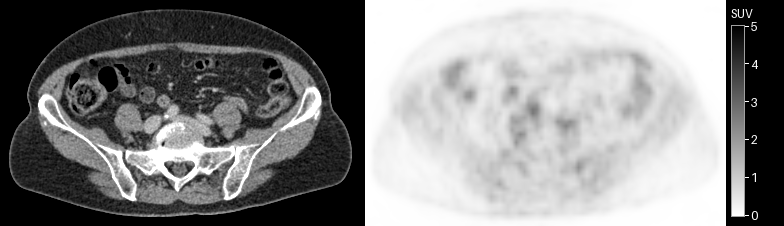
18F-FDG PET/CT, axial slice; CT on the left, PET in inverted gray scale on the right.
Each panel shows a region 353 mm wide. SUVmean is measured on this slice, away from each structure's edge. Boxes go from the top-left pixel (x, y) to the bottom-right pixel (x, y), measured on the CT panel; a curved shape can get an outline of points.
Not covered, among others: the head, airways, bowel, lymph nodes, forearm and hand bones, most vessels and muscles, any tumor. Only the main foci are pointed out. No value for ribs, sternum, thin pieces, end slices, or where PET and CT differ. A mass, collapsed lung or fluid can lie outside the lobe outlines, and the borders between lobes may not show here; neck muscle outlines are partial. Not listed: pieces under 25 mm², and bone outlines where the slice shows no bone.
Pelvic level.
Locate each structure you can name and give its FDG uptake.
Outlined structures:
Left iliac artery: (197, 114) to (213, 123)
Right common iliac artery: (164, 104) to (178, 117)
Left iliac vein: outline (180, 115) (206, 124) (212, 130) (212, 133) (209, 136) (200, 134) (192, 126) (176, 119)
Right common iliac vein: (144, 115) to (159, 133)
Left deep back muscles: (182, 180) to (218, 203); SUVmean 0.9
Right deep back muscles: (139, 178) to (172, 202); SUVmean 0.8
Left gluteus maximus: (247, 169) to (272, 188)
Right gluteus maximus: (85, 172) to (113, 196); SUVmean 0.6
Left gluteus medius: (254, 117) to (315, 171); SUVmean 0.7
Right gluteus medius: outline (47, 124) (86, 144) (106, 163) (109, 173) (60, 153) (43, 131); SUVmean 0.6
Left iliacus: outline (296, 103) (298, 108) (295, 114) (272, 133) (253, 142) (240, 142) (239, 138) (247, 130) (267, 126); SUVmean 0.6
Left psoas: (213, 103) to (239, 133); SUVmean 0.8
Right psoas: (116, 104) to (141, 133); SUVmean 0.8
Right iliacus: outline (68, 120) (90, 129) (103, 130) (115, 145) (107, 145) (91, 139) (86, 134) (80, 133)
Left ilium: outline (308, 86) (315, 86) (320, 94) (320, 105) (316, 107) (316, 114) (274, 134) (272, 139) (256, 152) (238, 193) (230, 199) (225, 199) (224, 178) (236, 160) (236, 147) (261, 144) (276, 130) (289, 123) (301, 106) (305, 89); SUVmean 1.1
Right ilium: outline (45, 92) (55, 98) (61, 116) (80, 134) (94, 143) (121, 152) (121, 160) (135, 183) (135, 200) (122, 196) (110, 166) (98, 151) (86, 140) (50, 122) (40, 111) (39, 100); SUVmean 1.0
Sacrum: (125, 141) to (233, 190); SUVmean 1.1
Vertebra: (157, 123) to (183, 139)